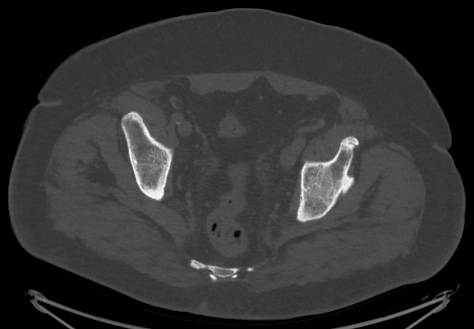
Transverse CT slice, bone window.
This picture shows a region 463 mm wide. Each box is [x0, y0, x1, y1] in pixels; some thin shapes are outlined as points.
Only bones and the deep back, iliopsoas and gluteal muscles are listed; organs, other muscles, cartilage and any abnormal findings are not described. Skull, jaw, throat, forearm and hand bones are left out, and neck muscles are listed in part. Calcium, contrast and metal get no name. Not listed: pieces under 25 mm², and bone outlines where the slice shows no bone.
The slice passes through the pelvis.
Left ilium and acetabulum: [297, 136, 357, 222]. Right ilium: [120, 112, 171, 200]. Sacrum: [190, 260, 238, 279]. Left gluteus maximus: [250, 226, 412, 289]. Right gluteus maximus: [49, 192, 191, 285]. Left gluteus medius at [352, 155, 420, 227]. Right gluteus medius at [53, 125, 100, 197]. The left gluteus minimus is at outline 369,149 381,152 382,158 368,188 350,213 332,219 358,175 364,152. Right gluteus minimus at [95, 118, 136, 191]. The left iliopsoas is at [305, 121, 363, 158]. Right iliopsoas at [117, 97, 174, 146].